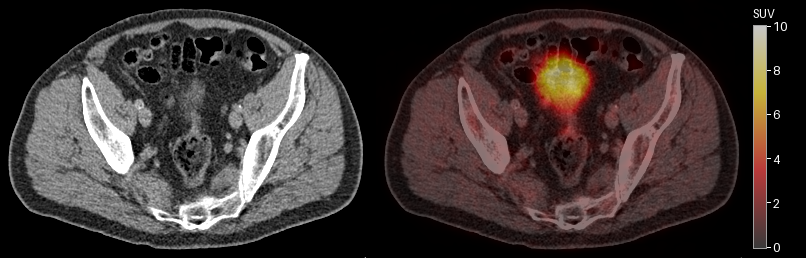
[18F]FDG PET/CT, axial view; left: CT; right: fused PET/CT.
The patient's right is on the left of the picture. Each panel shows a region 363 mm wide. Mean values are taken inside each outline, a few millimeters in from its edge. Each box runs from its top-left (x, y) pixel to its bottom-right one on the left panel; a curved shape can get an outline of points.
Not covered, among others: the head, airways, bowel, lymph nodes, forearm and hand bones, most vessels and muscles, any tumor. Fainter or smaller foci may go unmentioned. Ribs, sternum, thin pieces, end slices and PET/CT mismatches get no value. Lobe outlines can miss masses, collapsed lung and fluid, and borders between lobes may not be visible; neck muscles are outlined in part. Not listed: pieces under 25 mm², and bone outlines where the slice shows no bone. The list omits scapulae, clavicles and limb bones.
The slice passes through the pelvis.
[{"structure": "left iliac artery", "location": "(235, 104) to (240, 111)"}, {"structure": "right iliac artery", "location": "(135, 99) to (143, 108)"}, {"structure": "left iliac vein", "location": "(229, 110) to (242, 128)"}, {"structure": "right iliac vein", "location": "(138, 107) to (151, 125)"}, {"structure": "left gluteus maximus", "location": "outline (330, 160) (342, 164) (339, 180) (331, 189) (312, 199) (286, 206) (258, 222) (243, 223) (243, 216) (278, 187)", "uptake": "SUVmean 0.6"}, {"structure": "right gluteus maximus", "location": "outline (32, 153) (55, 169) (77, 173) (123, 196) (145, 210) (157, 225) (146, 231) (91, 209) (49, 197) (36, 188) (30, 175) (27, 160)", "uptake": "SUVmean 0.6"}, {"structure": "left gluteus medius", "location": "(276, 81) to (340, 177)", "uptake": "SUVmean 0.8"}, {"structure": "right gluteus medius", "location": "(30, 84) to (77, 166)", "uptake": "SUVmean 0.8"}, {"structure": "left gluteus minimus", "location": "outline (309, 64) (320, 76) (319, 102) (305, 128) (284, 148) (284, 135) (306, 103) (304, 69)", "uptake": "SUVmean 0.8"}, {"structure": "right gluteus minimus", "location": "outline (70, 79) (74, 79) (78, 86) (81, 122) (103, 162) (84, 151) (70, 131) (66, 106) (66, 84)", "uptake": "SUVmean 0.9"}, {"structure": "left iliopsoas", "location": "(241, 58) to (295, 128)", "uptake": "SUVmean 1.0"}, {"structure": "right iliopsoas", "location": "(87, 69) to (134, 131)", "uptake": "SUVmean 1.0"}, {"structure": "left hip bone", "location": "outline (300, 53) (308, 55) (303, 70) (305, 98) (302, 109) (280, 139) (274, 160) (262, 182) (247, 200) (243, 188) (247, 146) (253, 133) (271, 123) (286, 105) (295, 71) (295, 56)", "uptake": "SUVmean 1.1"}, {"structure": "right hip bone", "location": "(81, 78) to (132, 172)", "uptake": "SUVmean 1.1"}, {"structure": "sacrum", "location": "outline (239, 180) (245, 202) (237, 215) (216, 220) (208, 228) (184, 228) (174, 220) (156, 219) (153, 214) (152, 207) (177, 215) (179, 207) (195, 203) (204, 196) (222, 200) (238, 189)", "uptake": "SUVmean 0.8"}]
Further areas of uptake in the abdomen or pelvis: (160, 53) to (213, 108); peak SUV 9.1 in this picture.